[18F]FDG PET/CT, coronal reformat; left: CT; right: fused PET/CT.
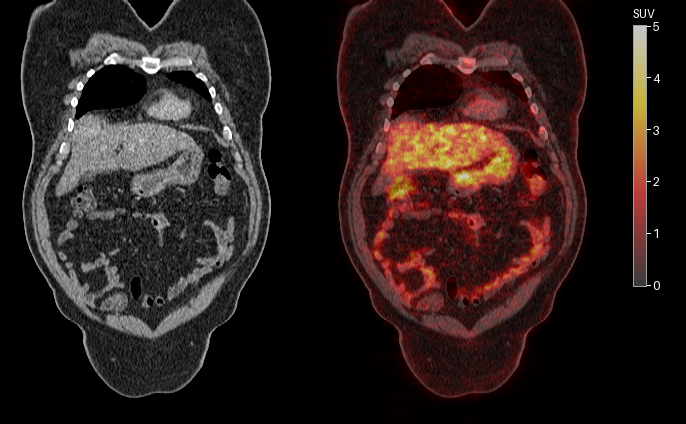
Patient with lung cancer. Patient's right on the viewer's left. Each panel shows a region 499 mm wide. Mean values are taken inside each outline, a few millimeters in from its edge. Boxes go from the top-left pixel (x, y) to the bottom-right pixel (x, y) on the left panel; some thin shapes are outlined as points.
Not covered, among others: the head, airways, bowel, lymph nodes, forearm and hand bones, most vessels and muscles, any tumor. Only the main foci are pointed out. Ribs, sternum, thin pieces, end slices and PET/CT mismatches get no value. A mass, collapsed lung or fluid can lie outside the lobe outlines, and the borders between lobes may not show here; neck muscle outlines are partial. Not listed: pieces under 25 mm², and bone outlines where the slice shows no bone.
The plane lies in the front part of the trunk.
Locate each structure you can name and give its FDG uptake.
On this slice:
- Gallbladder: (80, 171) to (95, 181)
- Liver: (54, 114) to (194, 196); SUVmean 2.5
- Right middle lobe: (76, 75) to (144, 117); SUVmean 0.3, well below the liver
- Left upper lobe: outline (174, 71) (189, 71) (192, 73) (196, 79) (199, 79) (204, 84) (210, 100) (197, 91) (195, 87) (187, 83) (177, 82) (167, 76)
- Right upper lobe: (94, 66) to (143, 80)
- Stomach: (130, 146) to (203, 196); SUVmean 2.6; within 1 cm of its outline or inside it: peak SUV 4.9 in this picture
- Right ventricle: (148, 88) to (191, 121); SUVmean 1.1, below the liver
- Sternum: (141, 56) to (159, 72)
- Right ribs: (104, 54) to (115, 63) and (87, 69) to (93, 76) and (77, 83) to (81, 89) and (71, 98) to (76, 106) and (68, 118) to (72, 130) and (60, 143) to (64, 151)
- Left ribs: (197, 73) to (206, 80) and (209, 86) to (215, 97) and (214, 103) to (221, 113) and (224, 128) to (231, 138)
There is increased uptake at (82, 189) to (86, 192) (peak SUV 4.3 in this picture).